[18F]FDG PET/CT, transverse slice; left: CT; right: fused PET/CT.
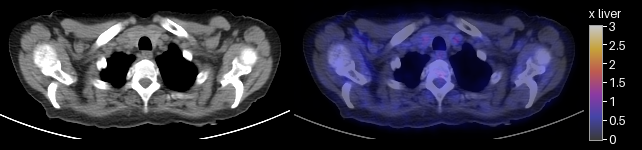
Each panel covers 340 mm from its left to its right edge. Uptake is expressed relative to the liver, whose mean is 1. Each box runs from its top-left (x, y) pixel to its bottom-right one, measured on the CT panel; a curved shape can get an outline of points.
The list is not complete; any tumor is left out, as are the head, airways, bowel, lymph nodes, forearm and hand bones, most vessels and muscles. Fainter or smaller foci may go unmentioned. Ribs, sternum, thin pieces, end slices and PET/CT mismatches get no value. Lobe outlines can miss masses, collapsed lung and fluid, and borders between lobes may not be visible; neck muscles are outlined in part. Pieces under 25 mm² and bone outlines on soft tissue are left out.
Lower neck and top of the chest.
| Structure | Location | Uptake |
|---|---|---|
| left upper lobe | (157, 44) to (197, 90) | mean uptake 0.2 times the liver's |
| right upper lobe | (101, 53) to (134, 87) | - |
| left thyroid lobe | (144, 28) to (159, 46) | - |
| right thyroid lobe | (128, 28) to (144, 45) | - |
| left deep back muscles | (149, 92) to (170, 108) | mean uptake 0.4 times the liver's |
| right deep back muscles | (118, 90) to (140, 107) | mean uptake 0.4 times the liver's |
| left clavicle | (164, 20) to (186, 36) | - |
| right clavicle | (97, 25) to (119, 46) | - |
| left humerus | (237, 47) to (257, 67) | - |
| right humerus | (34, 44) to (58, 68) | - |
| left scapula | outline (236, 58) (251, 69) (239, 77) (243, 93) (238, 103) (233, 106) (235, 88) (229, 83) (224, 85) (221, 80) (232, 68) | mean uptake 0.3 times the liver's |
| right scapula | outline (57, 62) (61, 70) (73, 78) (70, 83) (61, 82) (57, 85) (57, 107) (48, 96) (48, 87) (53, 78) (41, 70) | mean uptake 0.4 times the liver's |
| vertebrae (parts of two levels) | (133, 60) to (152, 70) and outline (150, 66) (156, 74) (159, 86) (150, 94) (145, 109) (141, 95) (134, 88) (124, 87) (138, 70) | - |
| right ribs | (97, 56) to (106, 69) and (95, 81) to (108, 88) | - |
| left ribs | (183, 47) to (191, 60) and (196, 73) to (206, 83) | - |